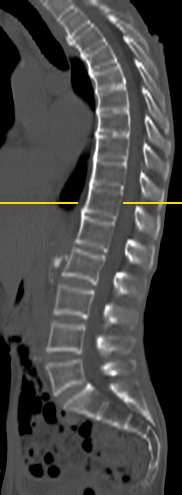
Sagittal CT along the spine; the yellow line, broken over the vertebra, marks the level of the next picture.
The line runs through the body of T12.
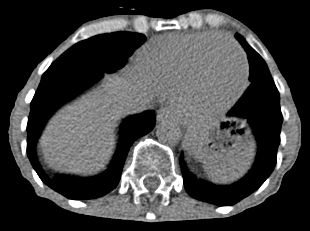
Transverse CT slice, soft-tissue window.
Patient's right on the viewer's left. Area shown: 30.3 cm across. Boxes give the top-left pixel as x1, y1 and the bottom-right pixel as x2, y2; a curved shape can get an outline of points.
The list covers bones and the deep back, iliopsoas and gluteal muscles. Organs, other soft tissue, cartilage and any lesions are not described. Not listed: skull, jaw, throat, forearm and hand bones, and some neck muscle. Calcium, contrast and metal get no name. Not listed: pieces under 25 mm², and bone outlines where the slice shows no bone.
[{"structure": "part of T11", "location": "x1=146 y1=214 x2=154 y2=219"}, {"structure": "T12 vertebra", "location": "x1=127 y1=138 x2=176 y2=203"}, {"structure": "left 5th rib", "location": "x1=250 y1=40 x2=265 y2=56"}, {"structure": "left 6th rib", "location": "x1=274 y1=75 x2=283 y2=91"}, {"structure": "left 7th rib", "location": "x1=281 y1=106 x2=288 y2=119"}, {"structure": "left 8th rib", "location": "x1=281 y1=132 x2=285 y2=143"}, {"structure": "left 9th rib", "location": "x1=277 y1=152 x2=282 y2=167"}, {"structure": "left 10th rib", "location": "x1=257 y1=178 x2=268 y2=193"}, {"structure": "left 11th rib", "location": "x1=217 y1=206 x2=231 y2=213"}, {"structure": "left 12th rib", "location": "x1=174 y1=180 x2=181 y2=190"}, {"structure": "right 5th rib", "location": "x1=74 y1=31 x2=82 y2=40"}, {"structure": "right 6th rib", "location": "x1=40 y1=58 x2=51 y2=73"}, {"structure": "right 7th rib", "location": "x1=26 y1=89 x2=34 y2=102"}, {"structure": "right 8th rib", "location": "x1=21 y1=117 x2=26 y2=130"}, {"structure": "right 9th rib", "location": "x1=21 y1=140 x2=25 y2=154"}, {"structure": "right 10th rib", "location": "x1=32 y1=169 x2=42 y2=185"}, {"structure": "right 11th rib", "location": "x1=69 y1=200 x2=83 y2=207"}, {"structure": "right 12th rib", "location": "x1=120 y1=178 x2=129 y2=191"}, {"structure": "sternum", "location": "x1=152 y1=20 x2=186 y2=29"}, {"structure": "left deep back muscles", "location": "x1=158 y1=198 x2=210 y2=219"}, {"structure": "right deep back muscles", "location": "x1=98 y1=197 x2=145 y2=216"}]